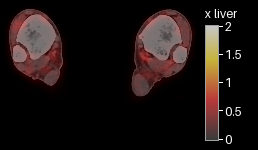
PET/CT with FDG, axial view; PET fused with CT.
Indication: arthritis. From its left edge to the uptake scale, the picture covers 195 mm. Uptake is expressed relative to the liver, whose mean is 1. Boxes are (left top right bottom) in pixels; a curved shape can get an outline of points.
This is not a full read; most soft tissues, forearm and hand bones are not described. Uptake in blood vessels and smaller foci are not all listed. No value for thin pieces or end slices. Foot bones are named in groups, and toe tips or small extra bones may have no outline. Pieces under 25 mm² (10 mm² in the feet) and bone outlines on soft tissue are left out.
Lower legs.
On this slice:
Left fibula: (173 45 187 62)
Right fibula: (13 45 26 62)
Left tibia: (139 14 181 61); mean uptake 0.1 times the liver's
Right tibia: (16 14 55 59); mean uptake 0.1 times the liver's